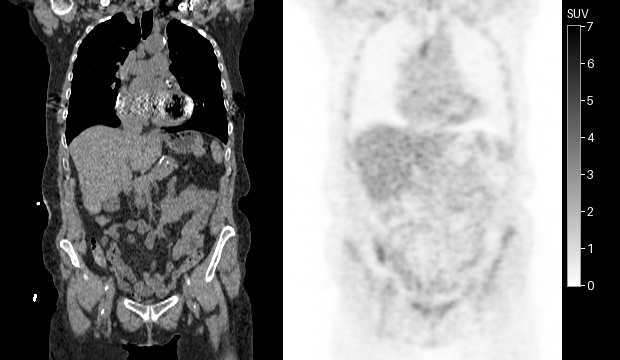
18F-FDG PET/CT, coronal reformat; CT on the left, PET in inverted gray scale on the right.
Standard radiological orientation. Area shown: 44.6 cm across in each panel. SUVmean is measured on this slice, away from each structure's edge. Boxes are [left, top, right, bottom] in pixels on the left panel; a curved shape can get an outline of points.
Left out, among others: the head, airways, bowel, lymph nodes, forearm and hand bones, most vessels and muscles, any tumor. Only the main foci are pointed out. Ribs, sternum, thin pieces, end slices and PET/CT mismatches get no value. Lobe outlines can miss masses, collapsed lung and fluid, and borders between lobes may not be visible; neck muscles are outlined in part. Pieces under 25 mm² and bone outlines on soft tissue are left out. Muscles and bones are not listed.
The plane lies in the middle of the trunk.
[{"structure": "bladder", "location": "[148, 300, 152, 303]"}, {"structure": "gallbladder", "location": "[102, 197, 119, 211]", "uptake": "mean SUV 1.3"}, {"structure": "liver", "location": "[69, 126, 164, 213]", "uptake": "mean SUV 2.2"}, {"structure": "lower lobe of the left lung", "location": "[167, 82, 227, 141]", "uptake": "mean SUV 0.4"}, {"structure": "lower lobe of the right lung", "location": "[66, 94, 119, 141]", "uptake": "mean SUV 0.3"}, {"structure": "middle lobe of the right lung", "location": "[70, 75, 119, 100]", "uptake": "mean SUV 0.3"}, {"structure": "upper lobe of the left lung", "location": "[167, 21, 219, 98]", "uptake": "mean SUV 0.3"}, {"structure": "upper lobe of the right lung", "location": "[73, 13, 139, 80]", "uptake": "mean SUV 0.3"}, {"structure": "pancreas", "location": "outline 165,157 174,159 175,168 160,179 150,179 137,192 137,180 141,176 148,174 155,165 159,165", "uptake": "mean SUV 1.5"}, {"structure": "spleen", "location": "[211, 141, 221, 162]", "uptake": "mean SUV 1.5"}, {"structure": "stomach with its contents", "location": "[164, 129, 202, 153]", "uptake": "mean SUV 1.1"}, {"structure": "heart muscle", "location": "outline 169,88 178,88 186,96 190,97 193,107 192,113 185,121 177,125 153,123 151,111 160,120 170,122 171,120 176,120 186,108 186,103 183,99 167,91", "uptake": "mean SUV 1.7"}, {"structure": "left atrium", "location": "[132, 77, 164, 102]", "uptake": "mean SUV 1.5"}, {"structure": "right atrium", "location": "[117, 88, 148, 121]", "uptake": "mean SUV 1.6"}, {"structure": "left ventricle", "location": "[153, 92, 185, 121]", "uptake": "mean SUV 1.5"}, {"structure": "aorta", "location": "[145, 36, 164, 51]", "uptake": "mean SUV 1.5"}, {"structure": "left external iliac or femoral artery", "location": "[184, 276, 190, 286]"}, {"structure": "left femoral artery", "location": "[193, 302, 197, 310]"}, {"structure": "right femoral artery", "location": "[98, 296, 103, 316]"}, {"structure": "right external iliac or femoral artery", "location": "[103, 277, 111, 291]"}, {"structure": "left external iliac or femoral vein", "location": "[183, 283, 192, 308]"}, {"structure": "right external iliac or femoral vein", "location": "[104, 285, 114, 314]", "uptake": "mean SUV 1.4"}, {"structure": "IVC", "location": "[121, 118, 141, 136]", "uptake": "mean SUV 1.2"}, {"structure": "pulmonary artery", "location": "[132, 54, 166, 72]", "uptake": "mean SUV 1.5"}]
A focus of increased uptake lies in the chest, near the midline, at [138, 45, 141, 53]; SUV up to 3.2 here.